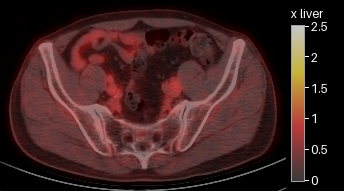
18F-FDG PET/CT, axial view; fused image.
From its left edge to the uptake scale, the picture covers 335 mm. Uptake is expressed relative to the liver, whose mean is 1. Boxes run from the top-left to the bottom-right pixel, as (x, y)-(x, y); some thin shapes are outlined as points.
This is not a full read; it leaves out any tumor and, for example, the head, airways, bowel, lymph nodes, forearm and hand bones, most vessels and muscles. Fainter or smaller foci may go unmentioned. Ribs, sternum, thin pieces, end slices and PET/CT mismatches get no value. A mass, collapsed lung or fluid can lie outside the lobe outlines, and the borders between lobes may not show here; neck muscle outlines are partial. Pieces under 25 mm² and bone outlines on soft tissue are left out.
Pelvis.
[{"structure": "left iliac artery", "location": "(170, 78)-(175, 82)"}, {"structure": "right iliac artery", "location": "(107, 76)-(112, 83)"}, {"structure": "left iliac vein", "location": "(166, 83)-(179, 97)"}, {"structure": "right iliac vein", "location": "(106, 84)-(115, 94)"}, {"structure": "left paraspinal muscles", "location": "(152, 155)-(169, 168)"}, {"structure": "right paraspinal muscles", "location": "(115, 154)-(138, 169)", "uptake": "about 0.4 x liver"}, {"structure": "left gluteus maximus", "location": "outline (250, 118) (255, 119) (255, 127) (245, 141) (194, 165) (180, 166) (179, 160) (203, 141)", "uptake": "about 0.2 x liver"}, {"structure": "right gluteus maximus", "location": "outline (28, 121) (42, 125) (95, 153) (106, 162) (106, 167) (90, 166) (42, 146) (29, 133)", "uptake": "about 0.3 x liver"}, {"structure": "left gluteus medius", "location": "outline (252, 63) (259, 66) (262, 74) (262, 93) (257, 107) (203, 135) (208, 121) (239, 90)", "uptake": "about 0.3 x liver"}, {"structure": "right gluteus medius", "location": "(21, 73)-(80, 137)", "uptake": "about 0.3 x liver"}, {"structure": "left gluteus minimus", "location": "outline (244, 51) (250, 58) (245, 76) (237, 90) (222, 105) (217, 106) (234, 88)"}, {"structure": "right gluteus minimus", "location": "outline (38, 60) (40, 60) (43, 66) (46, 84) (54, 99) (48, 96) (39, 84) (36, 68)"}, {"structure": "left iliopsoas muscle", "location": "(176, 48)-(230, 99)", "uptake": "about 0.3 x liver"}, {"structure": "right iliopsoas muscle", "location": "(56, 60)-(105, 103)", "uptake": "about 0.3 x liver"}, {"structure": "left iliac bone", "location": "outline (238, 39) (244, 42) (244, 47) (233, 88) (210, 110) (192, 143) (186, 149) (178, 150) (185, 103) (202, 101) (213, 92) (227, 70) (233, 44)", "uptake": "about 0.3 x liver"}, {"structure": "right iliac bone", "location": "outline (42, 43) (51, 45) (59, 80) (68, 95) (80, 105) (96, 106) (94, 112) (109, 147) (106, 155) (92, 147) (73, 115) (51, 92) (46, 67) (39, 51)", "uptake": "about 0.4 x liver"}, {"structure": "sacrum", "location": "(95, 104)-(184, 167)", "uptake": "about 0.3 x liver"}]